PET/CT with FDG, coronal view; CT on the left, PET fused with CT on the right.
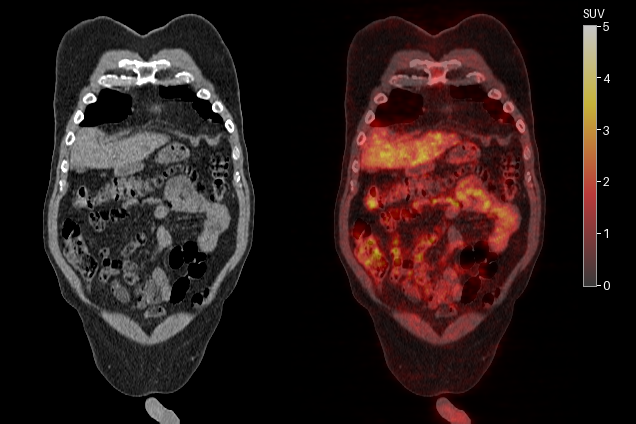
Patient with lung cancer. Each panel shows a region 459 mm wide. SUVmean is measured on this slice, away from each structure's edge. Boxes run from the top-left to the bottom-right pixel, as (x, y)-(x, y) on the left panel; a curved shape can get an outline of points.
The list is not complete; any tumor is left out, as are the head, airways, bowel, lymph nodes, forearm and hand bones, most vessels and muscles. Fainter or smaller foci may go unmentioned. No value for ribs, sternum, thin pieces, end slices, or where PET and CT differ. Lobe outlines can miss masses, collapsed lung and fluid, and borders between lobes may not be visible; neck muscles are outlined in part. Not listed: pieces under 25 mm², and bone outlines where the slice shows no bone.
The plane lies in the front part of the trunk.
Structures:
Gallbladder: (76, 167)-(84, 172)
Liver: (70, 128)-(168, 168); SUVmean 2.4
Right middle lobe: (81, 94)-(129, 127); SUVmean 0.4, well below the liver
Left upper lobe: outline (169, 88) (182, 88) (189, 98) (193, 96) (199, 101) (205, 101) (210, 107) (210, 112) (218, 116) (220, 121) (211, 121) (210, 117) (205, 119) (201, 117) (193, 106) (194, 101) (190, 98) (185, 100) (179, 97) (164, 97) (162, 90) (168, 90)
Right upper lobe: (103, 92)-(118, 95)
Stomach: (155, 143)-(188, 162) and (114, 161)-(143, 175); SUVmean 1.2, below the liver
Sternum: (135, 60)-(156, 83)
Right ribs: (96, 77)-(106, 85) and (83, 94)-(96, 104) and (75, 111)-(83, 123) and (66, 133)-(74, 143) and (62, 159)-(65, 172)
Left ribs: (180, 73)-(192, 82) and (196, 90)-(208, 98) and (211, 103)-(221, 113) and (225, 120)-(232, 132) and (232, 146)-(238, 158) and (234, 173)-(238, 177)